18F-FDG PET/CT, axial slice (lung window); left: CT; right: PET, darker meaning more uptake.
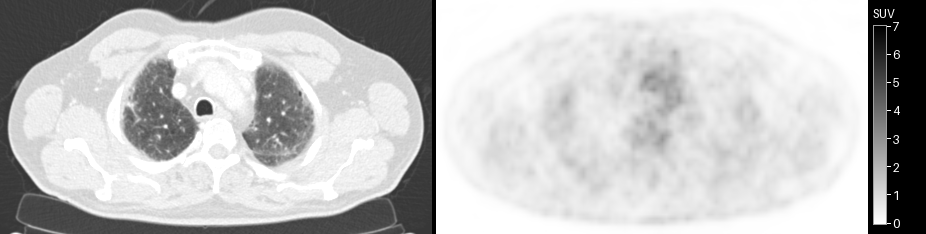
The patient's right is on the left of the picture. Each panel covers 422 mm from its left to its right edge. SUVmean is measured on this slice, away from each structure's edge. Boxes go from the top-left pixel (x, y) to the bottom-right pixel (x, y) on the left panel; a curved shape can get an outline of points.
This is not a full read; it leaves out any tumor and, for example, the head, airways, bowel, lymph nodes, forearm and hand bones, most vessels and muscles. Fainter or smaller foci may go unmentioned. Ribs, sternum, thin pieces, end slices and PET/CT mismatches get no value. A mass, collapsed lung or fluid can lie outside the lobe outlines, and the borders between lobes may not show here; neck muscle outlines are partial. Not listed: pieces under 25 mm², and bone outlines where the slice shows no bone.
Thoracic level.
[{"structure": "left lower lobe", "location": "(256, 155) to (291, 166)"}, {"structure": "left upper lobe", "location": "(242, 63) to (314, 158)", "uptake": "SUVmean 0.9"}, {"structure": "right upper lobe", "location": "(122, 59) to (197, 160)", "uptake": "SUVmean 0.7"}, {"structure": "aorta", "location": "(207, 70) to (238, 97)"}, {"structure": "left deep back muscles", "location": "(222, 167) to (252, 194)", "uptake": "SUVmean 0.8"}, {"structure": "right deep back muscles", "location": "(179, 163) to (211, 192)", "uptake": "SUVmean 0.8"}, {"structure": "left scapula", "location": "outline (357, 139) (370, 139) (372, 146) (359, 149) (336, 176) (332, 183) (334, 197) (325, 198) (317, 188) (306, 189) (305, 192) (291, 186) (279, 189) (289, 182) (306, 186) (315, 183) (312, 182) (327, 181) (348, 159) (352, 144)"}, {"structure": "right scapula", "location": "outline (69, 138) (81, 138) (93, 159) (108, 174) (136, 176) (140, 173) (156, 187) (146, 182) (136, 183) (127, 177) (123, 179) (121, 175) (119, 181) (112, 181) (110, 197) (100, 198) (96, 193) (104, 187) (102, 175) (80, 150) (65, 148) (64, 142)", "uptake": "SUVmean 0.8"}, {"structure": "sternum", "location": "(187, 40) to (242, 66)"}, {"structure": "vertebra", "location": "outline (213, 119) (225, 119) (231, 124) (234, 145) (227, 148) (216, 142) (206, 152) (213, 159) (225, 159) (229, 155) (238, 158) (218, 176) (217, 191) (213, 191) (215, 175) (205, 160) (198, 158) (188, 166) (184, 165) (190, 155) (201, 151) (204, 130)", "uptake": "SUVmean 1.9"}, {"structure": "right ribs", "location": "(109, 92) to (121, 142) and outline (198, 134) (200, 143) (185, 154) (184, 160) (163, 171) (152, 172) (139, 168) (130, 158) (140, 159) (146, 163) (166, 163) (185, 152)"}, {"structure": "left ribs", "location": "(298, 76) to (320, 111) and (301, 139) to (320, 165) and (247, 159) to (281, 179)"}]